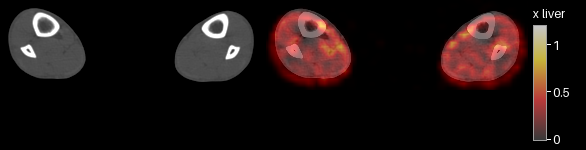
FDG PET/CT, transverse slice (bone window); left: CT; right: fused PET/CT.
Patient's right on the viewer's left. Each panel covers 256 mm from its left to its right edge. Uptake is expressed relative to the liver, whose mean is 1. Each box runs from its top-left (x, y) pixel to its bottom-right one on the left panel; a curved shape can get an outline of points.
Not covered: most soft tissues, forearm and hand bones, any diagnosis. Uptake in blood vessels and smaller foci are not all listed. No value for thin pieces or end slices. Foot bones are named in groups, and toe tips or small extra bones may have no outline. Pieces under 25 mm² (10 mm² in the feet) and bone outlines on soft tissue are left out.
The slice passes through the lower legs.
Left fibula at (225, 44) to (239, 59). Right fibula: (20, 44) to (36, 58). Left tibia, (201, 13) to (229, 39), mean uptake 0.2 times the liver's. The right tibia is at (32, 12) to (59, 37), mean uptake 0.2 times the liver's.